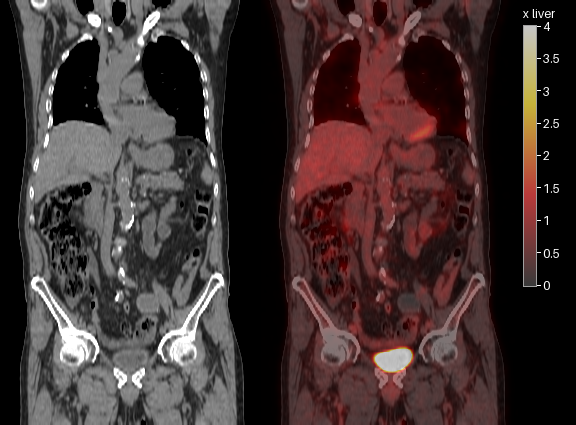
[18F]FDG PET/CT, coronal reformat; left: CT; right: fused PET/CT.
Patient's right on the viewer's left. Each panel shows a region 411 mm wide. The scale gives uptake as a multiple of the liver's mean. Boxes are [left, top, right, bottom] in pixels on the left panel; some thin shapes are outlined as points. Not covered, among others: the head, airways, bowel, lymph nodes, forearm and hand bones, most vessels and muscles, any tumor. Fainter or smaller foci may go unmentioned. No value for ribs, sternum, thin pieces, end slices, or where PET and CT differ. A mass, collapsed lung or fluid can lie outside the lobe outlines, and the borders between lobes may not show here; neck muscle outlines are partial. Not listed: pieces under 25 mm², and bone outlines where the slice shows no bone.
The plane lies in the middle of the trunk.
Anatomy and uptake:
- Urinary bladder: [113, 347, 148, 368]; peak over 4 x liver, where the scale ends
- Liver: [34, 122, 121, 202]; mean uptake on this slice 1.0 times the whole liver's mean
- Left lower lobe: [190, 131, 205, 143]
- Right lower lobe: [84, 119, 91, 121] and [97, 122, 100, 124]
- Right middle lobe: [53, 94, 102, 124]; mean uptake 0.5 times the liver's
- Left upper lobe: [143, 37, 204, 133]; mean uptake 0.2 times the liver's
- Right upper lobe: [53, 41, 98, 99]; mean uptake 0.4 times the liver's
- Pancreas: [141, 175, 184, 190] and [97, 197, 103, 215]; mean uptake 0.6 times the liver's
- Spleen: [201, 162, 211, 183]
- Stomach: [135, 144, 173, 171]; mean uptake 0.7 times the liver's
- Left thyroid lobe: [126, 0, 130, 18]
- Right thyroid lobe: [105, 0, 110, 18]
- Myocardium: outline 152,109 164,109 165,112 169,112 170,116 173,116 175,122 174,130 170,136 165,137 165,140 142,140 141,134 145,134 146,137 156,137 157,134 162,134 163,131 166,131 168,127 166,119 162,115 158,115 157,111 152,111
- Left atrium: [123, 106, 148, 130]; mean uptake 0.8 times the liver's
- Right atrium: [103, 109, 129, 133]; mean uptake 0.8 times the liver's
- Left ventricle: [141, 112, 167, 136]; mean uptake 0.9 times the liver's
- Aorta: [106, 47, 138, 99] and [116, 162, 134, 230]; mean uptake 0.8 times the liver's
- Left iliac artery: [118, 269, 134, 286]
- Left external iliac artery: [165, 322, 167, 327]
- Right iliac artery: [113, 291, 123, 302]
- Right external iliac artery: [88, 325, 91, 327]
- Left external iliac vein: [160, 325, 165, 333]
- Right external iliac or femoral vein: [90, 328, 94, 333]
- Inferior vena cava: [101, 200, 114, 268] and [111, 131, 127, 149] and [104, 159, 108, 174]; mean uptake 0.8 times the liver's
- Portal and splenic vein: [97, 175, 102, 177]
- Pulmonary artery: [121, 75, 141, 93]; mean uptake 0.8 times the liver's
- Left gluteus medius: [215, 297, 226, 333]; mean uptake 0.3 times the liver's
- Right gluteus medius: [31, 309, 39, 343]; mean uptake 0.3 times the liver's
- Left gluteus minimus: [203, 297, 218, 340]; mean uptake 0.2 times the liver's
- Right gluteus minimus: [37, 294, 51, 346]; mean uptake 0.3 times the liver's
- Left iliopsoas: outline 154,284 162,287 162,290 170,300 172,309 186,309 187,306 191,306 198,299 199,294 203,291 200,299 194,303 193,308 188,312 181,327 175,327 174,330 169,327 168,312 165,311 157,299 and [191, 356, 206, 390]; mean uptake 0.3 times the liver's
- Right iliopsoas: outline 54,297 60,300 66,309 74,312 75,316 80,316 87,330 77,330 70,319 64,315 62,309 59,308 and [55, 369, 70, 390]; mean uptake 0.4 times the liver's
- Left ilium and acetabulum: outline 216,272 221,275 222,286 216,287 205,308 200,312 192,340 182,340 175,350 174,358 168,358 167,361 163,361 157,355 157,350 163,337 165,334 169,334 170,331 178,331 179,328 183,327 190,312 193,311 201,297 206,293 210,278; mean uptake 0.3 times the liver's
- Left pubic bone: [132, 369, 144, 386]
- Right ilium and acetabulum: outline 36,275 42,278 50,296 61,311 64,312 66,318 69,319 72,327 76,328 77,331 86,331 87,334 91,334 94,337 99,350 99,355 94,361 88,361 82,355 78,346 74,346 73,343 67,343 64,340 53,312 41,294 37,293 34,287 31,286 32,278 35,278; mean uptake 0.4 times the liver's
- Right pubic bone: [113, 369, 126, 386]
- Left clavicle: outline 153,12 159,12 158,18 153,27 149,27 143,34 143,43 142,46 140,46 138,37 141,36 146,19 152,16
- Right clavicle: [88, 16, 99, 27]
- Left femur: [174, 341, 196, 365]; mean uptake 0.1 times the liver's
- Right femur: [60, 341, 84, 365]; mean uptake 0.2 times the liver's
- Right humerus: [31, 0, 46, 8]
- Right ribs: [78, 34, 91, 43] and [62, 50, 68, 61] and [52, 72, 56, 77] and [49, 84, 52, 93] and [46, 100, 50, 111] and [48, 116, 51, 127] and [44, 134, 47, 146] and [34, 159, 38, 171] and [30, 187, 33, 199]
- Left ribs: [153, 31, 163, 40] and [182, 41, 188, 49] and [195, 56, 199, 61] and [201, 72, 205, 80] and [203, 91, 207, 99] and [204, 106, 208, 118] and [206, 128, 209, 143] and [211, 153, 214, 165] and [215, 184, 217, 196] and [212, 216, 215, 224]